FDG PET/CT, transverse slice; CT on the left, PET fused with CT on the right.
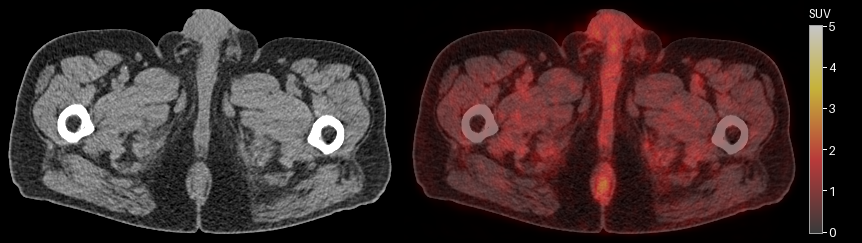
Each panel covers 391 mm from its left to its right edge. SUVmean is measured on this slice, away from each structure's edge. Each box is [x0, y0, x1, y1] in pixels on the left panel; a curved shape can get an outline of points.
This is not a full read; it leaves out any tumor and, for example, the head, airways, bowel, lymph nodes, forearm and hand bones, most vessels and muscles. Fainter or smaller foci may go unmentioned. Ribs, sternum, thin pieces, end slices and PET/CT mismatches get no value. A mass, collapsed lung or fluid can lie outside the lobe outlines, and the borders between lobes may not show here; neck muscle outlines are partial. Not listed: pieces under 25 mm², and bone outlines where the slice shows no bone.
Level of the upper thighs, below the pelvic bones.
| Structure | Location | Uptake |
|---|---|---|
| left gluteus maximus | [261, 167, 357, 214] | SUVmean 0.6 |
| right gluteus maximus | [47, 156, 151, 212] | SUVmean 0.6 |
| left femur | [307, 115, 343, 153] | SUVmean 0.6 |
| right femur | [57, 104, 94, 142] | SUVmean 0.6 |